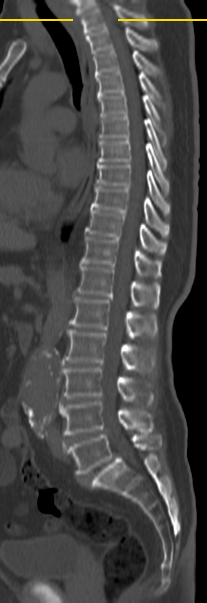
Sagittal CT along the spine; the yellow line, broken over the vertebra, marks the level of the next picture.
Level: T1.
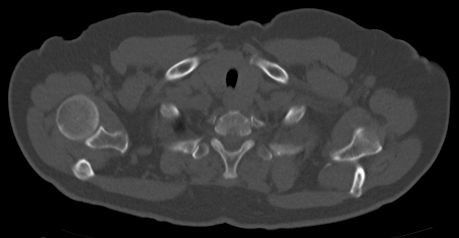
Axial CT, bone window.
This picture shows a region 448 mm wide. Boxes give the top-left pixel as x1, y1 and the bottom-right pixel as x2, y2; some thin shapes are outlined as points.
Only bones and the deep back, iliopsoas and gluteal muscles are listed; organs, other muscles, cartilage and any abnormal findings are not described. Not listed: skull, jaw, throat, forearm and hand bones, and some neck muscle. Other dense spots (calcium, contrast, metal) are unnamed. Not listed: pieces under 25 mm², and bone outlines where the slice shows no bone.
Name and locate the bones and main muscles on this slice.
[{"structure": "T1 vertebra", "location": "x1=215 y1=111 x2=250 y2=136 and outline 250,140 254,141 254,145 241,155 235,166 235,176 225,177 224,160 211,145 211,141 221,143 227,151 232,152"}, {"structure": "part of T2", "location": "x1=193 y1=143 x2=207 y2=157 and x1=258 y1=148 x2=270 y2=159"}, {"structure": "left 1st rib", "location": "x1=284 y1=106 x2=304 y2=124 and x1=252 y1=118 x2=260 y2=125"}, {"structure": "left 2nd rib", "location": "x1=269 y1=143 x2=301 y2=154"}, {"structure": "right 1st rib", "location": "x1=161 y1=105 x2=178 y2=117"}, {"structure": "right 2nd rib", "location": "x1=171 y1=138 x2=201 y2=152"}, {"structure": "left clavicle", "location": "x1=250 y1=55 x2=288 y2=83"}, {"structure": "right clavicle", "location": "x1=166 y1=56 x2=201 y2=80"}, {"structure": "right humerus", "location": "x1=56 y1=95 x2=99 y2=141"}, {"structure": "left scapula", "location": "x1=332 y1=126 x2=381 y2=196"}, {"structure": "right scapula", "location": "x1=81 y1=123 x2=127 y2=153 and x1=73 y1=158 x2=94 y2=179"}, {"structure": "left deep back muscles", "location": "x1=239 y1=154 x2=266 y2=184"}, {"structure": "right deep back muscles", "location": "x1=193 y1=154 x2=223 y2=177"}]